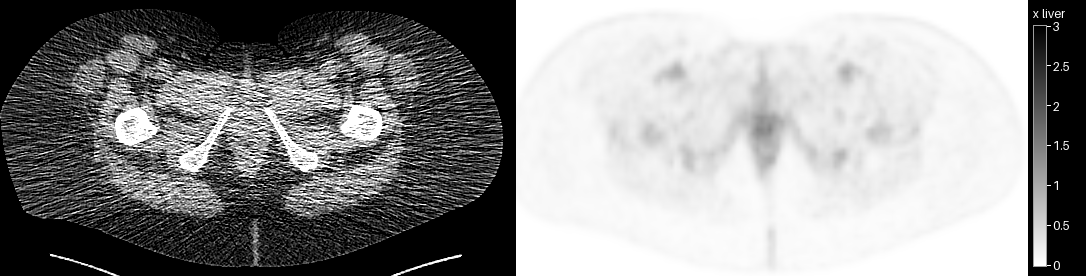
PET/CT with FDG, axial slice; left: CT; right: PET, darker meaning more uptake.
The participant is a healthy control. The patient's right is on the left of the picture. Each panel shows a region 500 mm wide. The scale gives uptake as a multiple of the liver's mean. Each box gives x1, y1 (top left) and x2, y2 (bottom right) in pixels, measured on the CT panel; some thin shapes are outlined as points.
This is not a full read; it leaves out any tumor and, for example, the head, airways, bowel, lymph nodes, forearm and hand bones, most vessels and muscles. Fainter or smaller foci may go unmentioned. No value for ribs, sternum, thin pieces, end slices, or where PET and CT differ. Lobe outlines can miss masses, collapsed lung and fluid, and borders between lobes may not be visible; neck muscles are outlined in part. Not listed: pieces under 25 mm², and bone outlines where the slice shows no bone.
Pelvic level.
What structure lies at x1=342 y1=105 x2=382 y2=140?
Left femur, mean uptake 0.4 times the liver's.
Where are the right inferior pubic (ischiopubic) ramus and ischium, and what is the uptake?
Outline 229,107 230,115 208,150 207,160 197,170 184,170 178,156 202,144 221,113; mean uptake 0.5 times the liver's.
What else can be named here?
Right femur: x1=115 y1=108 x2=156 y2=145; mean uptake 0.4 times the liver's
Left gluteus maximus: x1=289 y1=148 x2=397 y2=215; mean uptake 0.2 times the liver's
Right gluteus maximus: x1=98 y1=150 x2=219 y2=214; mean uptake 0.2 times the liver's
Left inferior pubic (ischiopubic) ramus and ischium: outline 264,108 273,111 298,147 317,156 314,169 301,170 291,163 288,150; mean uptake 0.5 times the liver's